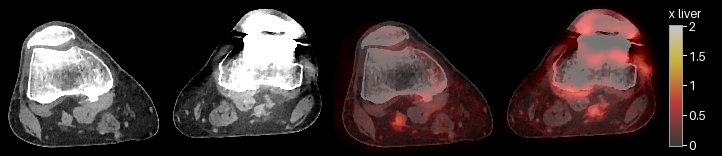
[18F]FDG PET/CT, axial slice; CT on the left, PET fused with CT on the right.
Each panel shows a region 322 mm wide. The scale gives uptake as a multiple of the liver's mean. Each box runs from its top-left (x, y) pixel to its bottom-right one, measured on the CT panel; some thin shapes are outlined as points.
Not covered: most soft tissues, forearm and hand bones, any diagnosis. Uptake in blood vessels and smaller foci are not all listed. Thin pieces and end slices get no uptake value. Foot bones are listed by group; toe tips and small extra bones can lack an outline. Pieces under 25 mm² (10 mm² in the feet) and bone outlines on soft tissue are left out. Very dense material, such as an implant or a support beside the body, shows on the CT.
Knee region.
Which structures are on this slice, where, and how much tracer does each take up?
Left femur, (219, 28) to (302, 92), mean uptake 0.2 times the liver's. Right femur, (27, 45) to (113, 106), mean uptake 0.1 times the liver's. The left patella is at (248, 13) to (299, 34), mean uptake 0.4 times the liver's. The right patella is at (28, 25) to (73, 46), mean uptake 0.1 times the liver's.